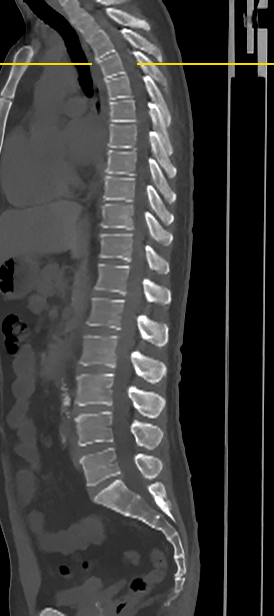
Sagittal CT along the spine; the yellow line, broken over the vertebra, marks the level of the next picture.
The slice is at T4.
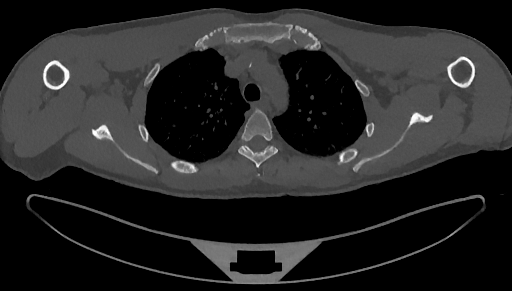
Transverse CT slice, bone window.
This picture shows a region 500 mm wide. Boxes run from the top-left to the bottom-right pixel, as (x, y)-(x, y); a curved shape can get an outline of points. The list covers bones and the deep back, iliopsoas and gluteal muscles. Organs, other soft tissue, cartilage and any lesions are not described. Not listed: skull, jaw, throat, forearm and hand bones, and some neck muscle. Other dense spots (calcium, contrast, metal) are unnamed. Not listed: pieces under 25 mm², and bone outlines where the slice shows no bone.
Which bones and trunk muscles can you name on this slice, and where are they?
[{"structure": "T4 vertebra", "location": "(241, 110)-(272, 142) and (238, 147)-(277, 168)"}, {"structure": "left 1st rib", "location": "(292, 26)-(320, 49)"}, {"structure": "left 2nd rib", "location": "(355, 79)-(368, 95)"}, {"structure": "left 3rd rib", "location": "(366, 122)-(373, 135)"}, {"structure": "left 4th rib", "location": "(338, 148)-(357, 164)"}, {"structure": "right 1st rib", "location": "(195, 31)-(214, 49)"}, {"structure": "right 2nd rib", "location": "(144, 64)-(159, 84)"}, {"structure": "right 3rd rib", "location": "(138, 125)-(146, 141)"}, {"structure": "right 4th rib", "location": "(171, 161)-(196, 172)"}, {"structure": "sternum", "location": "(224, 22)-(291, 42)"}, {"structure": "left humerus", "location": "(447, 55)-(475, 88)"}, {"structure": "right humerus", "location": "(43, 60)-(69, 89)"}, {"structure": "left scapula", "location": "outline (416, 112) (432, 115) (432, 119) (411, 126) (397, 146) (378, 159) (364, 163) (355, 171) (353, 167) (359, 161) (378, 155) (397, 143) (407, 129) (413, 113)"}, {"structure": "right scapula", "location": "outline (101, 124) (108, 127) (112, 139) (124, 152) (136, 160) (149, 164) (157, 171) (150, 171) (139, 163) (127, 159) (109, 140) (98, 140) (93, 137) (92, 129)"}, {"structure": "left deep back muscles", "location": "(263, 156)-(296, 180)"}, {"structure": "right deep back muscles", "location": "(220, 158)-(253, 180)"}]